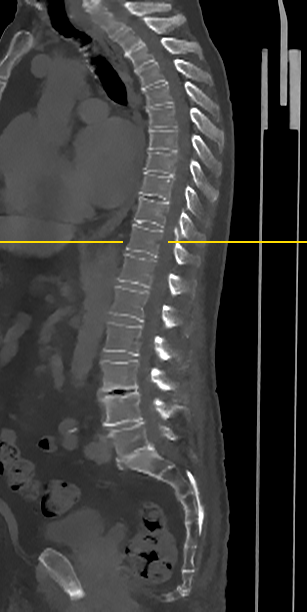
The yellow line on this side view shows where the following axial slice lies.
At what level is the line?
Level: T11.
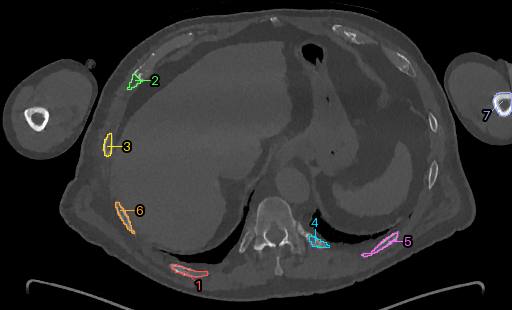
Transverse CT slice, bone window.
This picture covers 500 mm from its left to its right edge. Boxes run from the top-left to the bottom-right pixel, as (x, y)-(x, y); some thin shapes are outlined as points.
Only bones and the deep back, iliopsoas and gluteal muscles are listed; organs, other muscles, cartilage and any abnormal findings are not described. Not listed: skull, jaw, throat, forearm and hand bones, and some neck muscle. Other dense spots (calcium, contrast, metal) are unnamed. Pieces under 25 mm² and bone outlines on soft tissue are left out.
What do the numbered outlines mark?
1: right rib 10
2: right rib 7
3: right rib 8
4: left rib 11
5: left rib 10
6: right rib 9
7: left humerus
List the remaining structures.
Part of T10: (275, 257)-(282, 275)
T11: (254, 197)-(303, 253)
Left rib 7: (397, 53)-(414, 76)
Left rib 8: (429, 113)-(436, 132)
Left rib 9: (428, 160)-(437, 189)
Right rib 11: (236, 232)-(254, 254)
Right humerus: (23, 104)-(48, 131)
Left paraspinal muscles: (284, 250)-(353, 276)
Right paraspinal muscles: (212, 254)-(273, 286)